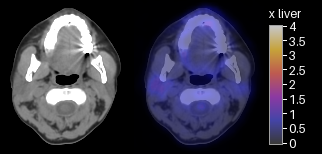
[18F]FDG PET/CT, axial slice; CT on the left, PET fused with CT on the right.
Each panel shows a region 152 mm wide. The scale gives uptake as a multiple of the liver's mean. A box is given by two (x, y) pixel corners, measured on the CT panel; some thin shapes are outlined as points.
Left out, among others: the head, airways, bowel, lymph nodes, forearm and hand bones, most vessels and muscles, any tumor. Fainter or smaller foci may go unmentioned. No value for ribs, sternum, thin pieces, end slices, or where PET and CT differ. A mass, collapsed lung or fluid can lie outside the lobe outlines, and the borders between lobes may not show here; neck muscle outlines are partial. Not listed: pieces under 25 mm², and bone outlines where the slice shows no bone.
Level of the upper cervical spine.
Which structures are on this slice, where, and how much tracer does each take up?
Cervical vertebrae (parts of two levels): (51, 88)-(83, 103) and (47, 90)-(53, 102)